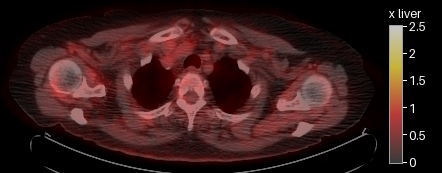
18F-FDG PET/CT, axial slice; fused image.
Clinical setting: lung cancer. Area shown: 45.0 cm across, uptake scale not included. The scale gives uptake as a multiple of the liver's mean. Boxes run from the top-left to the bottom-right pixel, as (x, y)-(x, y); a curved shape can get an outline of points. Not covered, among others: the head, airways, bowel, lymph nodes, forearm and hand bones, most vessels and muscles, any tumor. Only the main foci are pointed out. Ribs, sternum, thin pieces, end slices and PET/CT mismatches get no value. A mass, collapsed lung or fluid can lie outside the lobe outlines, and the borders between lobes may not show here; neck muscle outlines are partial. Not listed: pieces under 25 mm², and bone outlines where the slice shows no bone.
Level of the thoracic inlet.
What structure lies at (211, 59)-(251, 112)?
Left upper lobe, mean uptake 0.2 times the liver's.
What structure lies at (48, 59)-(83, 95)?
Right humerus, mean uptake 0.3 times the liver's.
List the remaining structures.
Left ribs: (238, 61)-(248, 73) and (250, 85)-(259, 97) and (217, 112)-(248, 121)
Right upper lobe: (133, 60)-(173, 107); mean uptake 0.2 times the liver's
Vertebrae (parts of two levels): (179, 75)-(203, 96) and outline (178, 100) (188, 105) (204, 101) (204, 104) (195, 112) (192, 118) (191, 129) (188, 129) (188, 115) (178, 105) and (164, 109)-(171, 115) and (208, 110)-(214, 115); mean uptake 0.6 times the liver's
Left humerus: (299, 75)-(331, 107); mean uptake 0.2 times the liver's
Right clavicle: (150, 27)-(180, 43)
Right ribs: (141, 56)-(149, 66) and (124, 75)-(131, 90) and (137, 104)-(169, 117)
Right scapula: (72, 78)-(104, 97) and (70, 109)-(85, 123); mean uptake 0.4 times the liver's
Right deep back muscles: (162, 109)-(186, 130); mean uptake 0.3 times the liver's
Left deep back muscles: (195, 110)-(217, 132); mean uptake 0.4 times the liver's
Left clavicle: (212, 30)-(236, 45)
Left scapula: (277, 91)-(310, 110) and (293, 122)-(312, 135); mean uptake 0.4 times the liver's